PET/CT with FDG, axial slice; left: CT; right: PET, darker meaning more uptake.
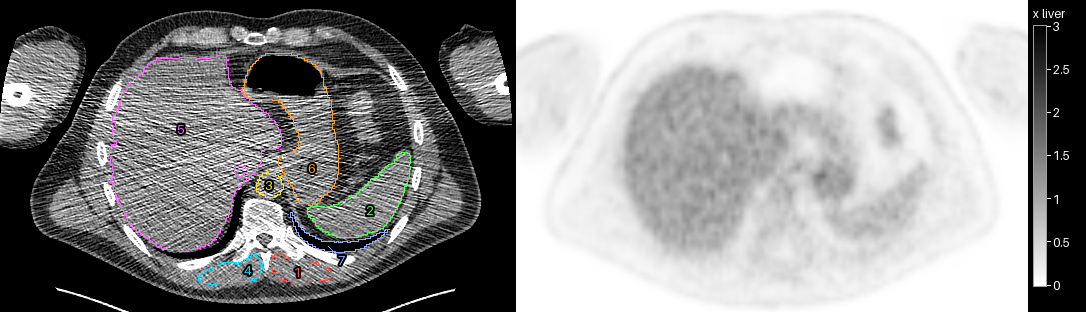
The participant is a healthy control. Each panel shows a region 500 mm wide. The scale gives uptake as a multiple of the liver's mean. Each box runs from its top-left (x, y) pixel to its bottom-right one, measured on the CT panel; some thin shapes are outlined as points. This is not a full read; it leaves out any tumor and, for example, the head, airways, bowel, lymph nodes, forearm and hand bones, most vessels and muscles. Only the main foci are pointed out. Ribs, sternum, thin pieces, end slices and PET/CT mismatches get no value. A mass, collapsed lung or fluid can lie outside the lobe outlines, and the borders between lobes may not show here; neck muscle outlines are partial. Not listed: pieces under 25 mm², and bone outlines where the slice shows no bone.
Level of the lung bases and upper abdomen.
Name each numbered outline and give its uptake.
1: left deep back muscles, mean uptake 0.3 times the liver's
2: spleen, mean uptake 0.7 times the liver's
3: aorta, mean uptake 0.8 times the liver's
4: right deep back muscles, mean uptake 0.3 times the liver's
5: liver, here 1.0 times the whole liver's mean
6: stomach, mean uptake 0.5 times the liver's
7: left lower lobe
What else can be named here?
Right lower lobe: outline (242, 187) (237, 225) (223, 248) (214, 254) (194, 258) (167, 254) (195, 252) (220, 241) (229, 228) (233, 201)
Inferior vena cava: (235, 167) to (246, 175)
Left humerus: (494, 74) to (508, 94)
Right humerus: (3, 82) to (31, 106); mean uptake 0.2 times the liver's
Sternum: (243, 33) to (267, 44)
Vertebrae (parts of two levels): (234, 199) to (300, 261) and (261, 251) to (271, 269); mean uptake 0.6 times the liver's
Right ribs: (106, 84) to (120, 110) and (97, 142) to (105, 166) and (104, 184) to (114, 206) and (124, 227) to (150, 255) and (223, 232) to (243, 252) and (178, 253) to (220, 269)
Left ribs: (391, 68) to (405, 90) and (414, 122) to (422, 144) and (412, 168) to (420, 189) and (388, 218) to (407, 243) and outline (287, 228) (312, 248) (338, 256) (351, 256) (353, 260) (338, 264) (307, 253) (303, 255) (286, 238)